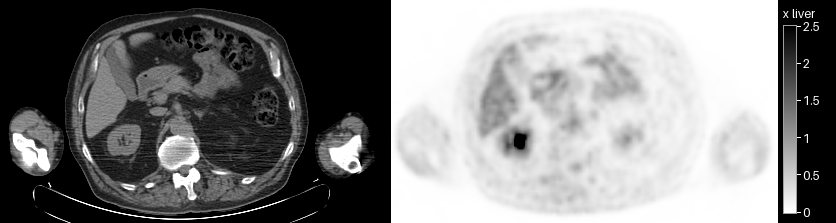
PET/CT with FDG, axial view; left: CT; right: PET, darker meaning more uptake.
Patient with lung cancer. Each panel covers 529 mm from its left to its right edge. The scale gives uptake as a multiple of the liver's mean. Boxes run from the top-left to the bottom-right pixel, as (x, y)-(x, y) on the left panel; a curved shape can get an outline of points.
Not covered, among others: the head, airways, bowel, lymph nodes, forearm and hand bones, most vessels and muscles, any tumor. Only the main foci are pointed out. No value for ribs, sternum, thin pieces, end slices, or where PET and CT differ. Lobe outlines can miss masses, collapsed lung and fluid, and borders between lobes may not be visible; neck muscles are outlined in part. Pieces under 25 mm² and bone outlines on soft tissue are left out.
Abdomen.
Left adrenal gland: (193, 108)-(205, 118). The gallbladder is at (106, 47)-(134, 93), mean uptake 0.5 times the liver's. Right kidney (107, 124)-(140, 155): mean uptake 1.6 times the liver's. The liver is at (86, 58)-(125, 137) and (112, 40)-(129, 66) and (130, 33)-(151, 45), here 1.0 times the whole liver's mean. Pancreas outline (176, 74) (188, 81) (190, 89) (176, 88) (175, 91) (167, 93) (159, 92) (154, 99) (153, 93) (161, 89) (164, 82): mean uptake 0.8 times the liver's. Stomach (148, 65)-(180, 81): mean uptake 0.9 times the liver's. Aorta (170, 116)-(188, 133): mean uptake 0.9 times the liver's. Inferior vena cava: (149, 106)-(166, 115). Portal and splenic vein: (155, 93)-(167, 103) and (176, 89)-(191, 95). Left deep back muscles, (196, 175)-(242, 200), mean uptake 0.2 times the liver's. The right deep back muscles are at (136, 185)-(185, 204), mean uptake 0.5 times the liver's. Left humerus: (329, 135)-(361, 165). Right humerus, (13, 133)-(48, 169), mean uptake 0.2 times the liver's. Vertebrae (parts of two levels) at outline (175, 136) (183, 139) (176, 142) (174, 145) (167, 147) (160, 158) (158, 153) (162, 144) (168, 138) and outline (194, 146) (197, 148) (198, 159) (192, 164) (182, 163) (179, 166) (172, 168) (186, 161) (192, 155) and (190, 168)-(199, 178) and (178, 173)-(197, 199) and (173, 174)-(178, 187). Right ribs: (78, 98)-(83, 112) and (83, 145)-(91, 162) and (146, 183)-(153, 187) and (122, 184)-(134, 189). Left ribs at (274, 72)-(280, 77) and (290, 97)-(294, 109) and (284, 143)-(293, 158) and (212, 171)-(227, 174) and (242, 177)-(254, 183).
On PET there is increased uptake at (123, 133)-(135, 149), in or next to the right kidney (peak over 2.5 x liver, where the scale ends).